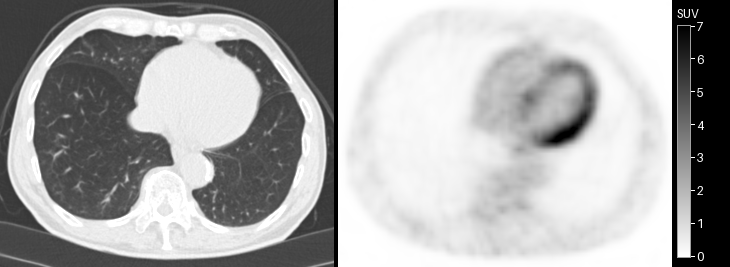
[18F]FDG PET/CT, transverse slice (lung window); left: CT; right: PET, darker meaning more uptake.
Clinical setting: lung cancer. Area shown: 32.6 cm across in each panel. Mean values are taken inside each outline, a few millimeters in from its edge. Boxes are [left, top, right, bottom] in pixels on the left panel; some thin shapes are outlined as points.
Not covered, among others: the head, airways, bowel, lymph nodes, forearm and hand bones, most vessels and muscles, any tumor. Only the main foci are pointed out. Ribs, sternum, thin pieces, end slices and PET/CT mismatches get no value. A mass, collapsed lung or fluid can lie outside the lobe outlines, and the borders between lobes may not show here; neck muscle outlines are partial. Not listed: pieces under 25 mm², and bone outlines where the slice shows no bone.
The slice passes through the chest.
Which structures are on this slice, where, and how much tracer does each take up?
[{"structure": "lower lobe of the left lung", "location": "[193, 92, 304, 226]", "uptake": "mean SUV 0.3"}, {"structure": "lower lobe of the right lung", "location": "[32, 62, 173, 218]", "uptake": "mean SUV 0.3"}, {"structure": "middle lobe of the right lung", "location": "[51, 29, 181, 94]", "uptake": "mean SUV 0.2"}, {"structure": "upper lobe of the left lung", "location": "outline 222,39 247,39 258,45 289,86 289,91 279,92 260,103 262,90 256,73 217,46 216,41", "uptake": "mean SUV 0.3"}, {"structure": "heart muscle", "location": "outline 231,61 241,62 255,73 261,89 258,112 252,125 235,140 221,146 205,146 197,138 221,138 238,129 248,117 254,95 251,81 241,69 223,72 190,109 185,123 182,104 209,72", "uptake": "mean SUV 3.5"}, {"structure": "left atrium", "location": "[186, 127, 195, 137]"}, {"structure": "right atrium", "location": "[137, 71, 179, 128]", "uptake": "mean SUV 1.8"}, {"structure": "left ventricle", "location": "[186, 69, 253, 138]", "uptake": "mean SUV 2.6"}, {"structure": "right ventricle", "location": "[154, 44, 230, 105]", "uptake": "mean SUV 1.9"}, {"structure": "aorta", "location": "[180, 153, 210, 186]", "uptake": "mean SUV 1.6"}, {"structure": "IVC", "location": "[131, 109, 162, 132]"}, {"structure": "left paraspinal muscles", "location": "[171, 227, 222, 248]", "uptake": "mean SUV 0.8"}, {"structure": "right paraspinal muscles", "location": "[106, 226, 159, 246]", "uptake": "mean SUV 0.8"}, {"structure": "sternum", "location": "[165, 26, 181, 34]"}, {"structure": "vertebrae (parts of two levels)", "location": "[136, 170, 192, 232] and [160, 224, 170, 249]", "uptake": "mean SUV 1.6"}, {"structure": "right ribs", "location": "[46, 47, 62, 65] and [29, 81, 39, 101] and [28, 119, 33, 140] and [32, 156, 39, 181] and [109, 204, 142, 225] and [56, 207, 82, 225]"}, {"structure": "left ribs", "location": "[276, 62, 292, 83] and [300, 99, 312, 121] and [302, 135, 309, 155] and [294, 166, 302, 183] and [188, 202, 197, 215] and [257, 207, 284, 229] and [201, 218, 225, 231]"}]